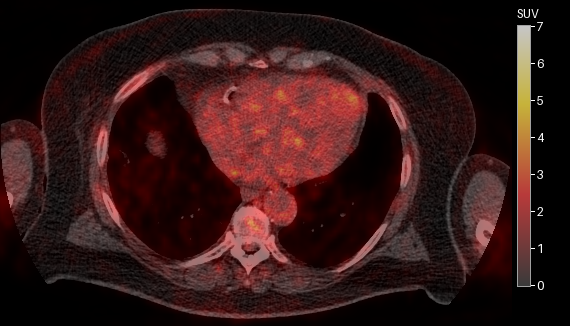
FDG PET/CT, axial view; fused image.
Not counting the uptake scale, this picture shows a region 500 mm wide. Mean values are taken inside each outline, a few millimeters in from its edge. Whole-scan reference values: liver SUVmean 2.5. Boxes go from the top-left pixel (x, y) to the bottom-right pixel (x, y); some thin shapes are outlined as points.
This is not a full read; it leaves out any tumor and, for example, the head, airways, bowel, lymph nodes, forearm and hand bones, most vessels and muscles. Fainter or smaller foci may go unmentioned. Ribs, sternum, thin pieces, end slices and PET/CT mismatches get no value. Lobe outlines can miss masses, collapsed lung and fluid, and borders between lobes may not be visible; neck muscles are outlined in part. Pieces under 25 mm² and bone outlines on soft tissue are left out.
Chest.
[{"structure": "left lower lobe", "location": "(280, 139) to (400, 266)", "uptake": "SUVmean 0.4, well below the liver"}, {"structure": "right lower lobe", "location": "(107, 87) to (240, 258)", "uptake": "SUVmean 0.6, well below the liver"}, {"structure": "right middle lobe", "location": "(129, 78) to (173, 98) and (111, 113) to (119, 132)"}, {"structure": "left upper lobe", "location": "(361, 95) to (399, 143)", "uptake": "SUVmean 0.2, well below the liver"}, {"structure": "myocardium", "location": "outline (332, 84) (345, 85) (359, 98) (362, 121) (356, 138) (344, 160) (333, 171) (311, 180) (289, 180) (286, 173) (313, 169) (334, 154) (354, 117) (351, 101) (339, 92) (324, 95) (293, 120) (271, 129) (262, 140) (258, 132) (269, 119) (298, 99)", "uptake": "SUVmean 1.8, below the liver"}, {"structure": "left atrium", "location": "(238, 145) to (287, 183)", "uptake": "SUVmean 1.9, below the liver"}, {"structure": "right atrium", "location": "(197, 101) to (256, 169)", "uptake": "SUVmean 1.9, below the liver"}, {"structure": "left ventricle", "location": "(263, 93) to (353, 172)", "uptake": "SUVmean 2.0, below the liver"}, {"structure": "right ventricle", "location": "(235, 75) to (334, 132)", "uptake": "SUVmean 2.0, below the liver"}, {"structure": "aorta", "location": "(264, 189) to (297, 226)", "uptake": "SUVmean 1.9, below the liver"}, {"structure": "left deep back muscles", "location": "(254, 264) to (303, 289)", "uptake": "SUVmean 0.8"}, {"structure": "right deep back muscles", "location": "(188, 261) to (242, 286)", "uptake": "SUVmean 0.8"}, {"structure": "left humerus", "location": "(476, 219) to (493, 245)", "uptake": "SUVmean 1.3"}, {"structure": "vertebrae (parts of two levels)", "location": "(234, 207) to (268, 229) and (231, 241) to (243, 254) and (255, 247) to (268, 255) and (232, 253) to (268, 272)"}, {"structure": "right ribs", "location": "outline (143, 72) (148, 72) (148, 74) (142, 83) (138, 84) (130, 94) (114, 101) (115, 96) (124, 85) and (97, 132) to (106, 164) and (103, 193) to (122, 228) and outline (228, 233) (232, 241) (221, 255) (200, 263) (184, 265) (217, 247)"}, {"structure": "left ribs", "location": "(389, 99) to (405, 129) and (400, 155) to (410, 188) and outline (383, 224) (385, 224) (385, 228) (382, 234) (359, 260) (340, 271) (332, 271) (351, 261) and (268, 236) to (287, 261)"}]